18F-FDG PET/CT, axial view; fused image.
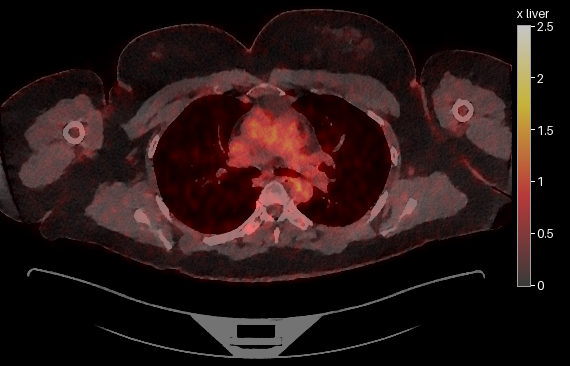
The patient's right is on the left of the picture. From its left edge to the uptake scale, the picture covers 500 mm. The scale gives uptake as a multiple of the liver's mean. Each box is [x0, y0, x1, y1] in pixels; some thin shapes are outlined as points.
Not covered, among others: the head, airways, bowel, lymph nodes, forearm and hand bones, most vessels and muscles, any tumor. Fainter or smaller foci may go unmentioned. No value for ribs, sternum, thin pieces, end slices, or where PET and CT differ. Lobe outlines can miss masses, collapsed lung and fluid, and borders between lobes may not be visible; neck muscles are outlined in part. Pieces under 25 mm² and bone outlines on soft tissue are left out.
Chest.
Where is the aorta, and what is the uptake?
At [241, 112, 271, 143] and [290, 180, 312, 202]; mean uptake 1.0 times the liver's.
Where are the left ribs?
At [368, 110, 382, 123] and [391, 146, 396, 165] and [368, 192, 387, 220] and [288, 200, 313, 226].
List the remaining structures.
Left humerus: [453, 98, 473, 120]; mean uptake 0.4 times the liver's
Right ribs: [149, 135, 159, 155] and [155, 195, 170, 220] and outline 257,202 261,210 242,235 213,245 204,242 204,238 223,235 239,227 255,211
Vertebrae (parts of two levels): [261, 181, 287, 199] and [245, 203, 274, 234] and [279, 203, 306, 229] and [275, 229, 278, 243]
Right scapula: outline 136,209 140,209 149,222 162,232 171,248 167,248 148,225 135,219
Left deep back muscles: [281, 224, 311, 243]; mean uptake 0.2 times the liver's
Right lower lobe: [176, 181, 260, 234]; mean uptake 0.2 times the liver's
Left upper lobe: [293, 95, 390, 191]; mean uptake 0.2 times the liver's
Left lower lobe: [298, 186, 380, 226]; mean uptake 0.2 times the liver's
Right upper lobe: [153, 95, 251, 216]; mean uptake 0.2 times the liver's
Right deep back muscles: [246, 226, 273, 245]; mean uptake 0.3 times the liver's
Left scapula: [384, 198, 417, 234]
Right humerus: [63, 120, 85, 143]; mean uptake 0.3 times the liver's
Sternum: [248, 84, 283, 96]
Pulmonary artery: outline 281,115 294,115 297,149 323,176 323,183 317,183 289,165 282,155 275,155 262,165 244,165 268,143 275,119; mean uptake 0.9 times the liver's